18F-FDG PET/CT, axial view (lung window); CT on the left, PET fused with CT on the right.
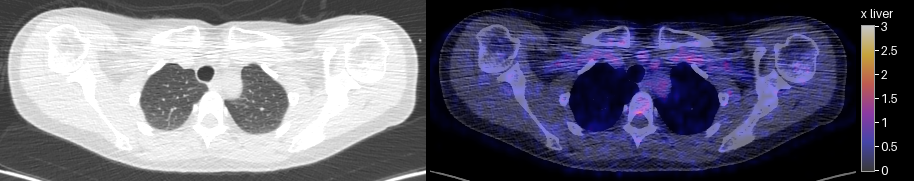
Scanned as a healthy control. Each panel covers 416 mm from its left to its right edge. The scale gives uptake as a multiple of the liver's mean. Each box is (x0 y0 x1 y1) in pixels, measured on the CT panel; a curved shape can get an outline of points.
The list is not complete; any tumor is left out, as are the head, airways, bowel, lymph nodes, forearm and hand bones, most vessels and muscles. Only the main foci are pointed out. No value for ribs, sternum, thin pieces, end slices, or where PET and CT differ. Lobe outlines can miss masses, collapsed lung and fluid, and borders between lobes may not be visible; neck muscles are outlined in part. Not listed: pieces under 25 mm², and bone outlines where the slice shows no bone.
Chest.
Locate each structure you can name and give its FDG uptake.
Left upper lobe, (226 65 287 132), mean uptake 0.2 times the liver's. Right upper lobe (142 64 207 129): mean uptake 0.2 times the liver's. Left deep back muscles, (213 134 239 155), mean uptake 0.3 times the liver's. Right deep back muscles (174 131 203 155): mean uptake 0.3 times the liver's. The left clavicle is at (228 28 283 49), mean uptake 0.4 times the liver's. Right clavicle, (151 27 200 48), mean uptake 0.6 times the liver's. The left humerus is at (344 33 388 82), mean uptake 0.4 times the liver's. Right humerus, (47 24 89 73), mean uptake 0.4 times the liver's. Left scapula, outline 328,47 335,50 329,59 328,71 335,74 345,69 359,87 347,92 348,104 327,122 320,141 291,150 294,136 318,116 328,98 323,58, mean uptake 0.4 times the liver's. Right scapula outline 84,62 97,76 95,97 101,111 128,138 128,148 117,144 113,133 86,100 80,84 67,78: mean uptake 0.5 times the liver's. The vertebrae (parts of two levels) are at (204 93 219 98) and (199 100 223 121) and (194 125 224 147). The right ribs are at (148 59 164 73) and (130 93 138 104) and (137 122 151 133). Left ribs: (262 63 276 78) and (288 93 298 104) and (277 123 289 136).